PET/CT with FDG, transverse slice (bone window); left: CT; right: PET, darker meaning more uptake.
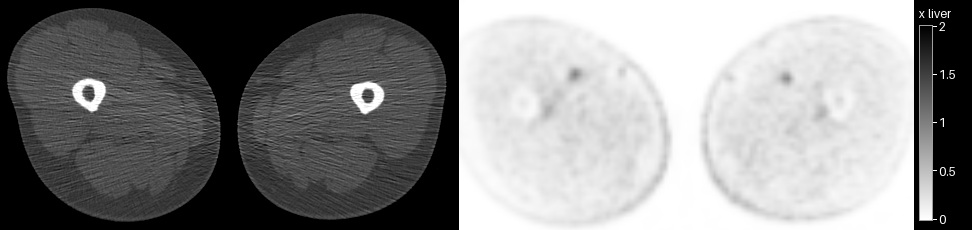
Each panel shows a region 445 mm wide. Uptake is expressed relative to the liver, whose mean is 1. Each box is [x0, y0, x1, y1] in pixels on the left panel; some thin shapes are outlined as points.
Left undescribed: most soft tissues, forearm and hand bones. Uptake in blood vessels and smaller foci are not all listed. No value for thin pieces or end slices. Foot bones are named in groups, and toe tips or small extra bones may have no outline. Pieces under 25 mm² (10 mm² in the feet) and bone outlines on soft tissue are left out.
Thighs.
The left femur is at [349, 80, 384, 114], about 0.2 x liver. The right femur is at [71, 77, 106, 112], about 0.3 x liver.